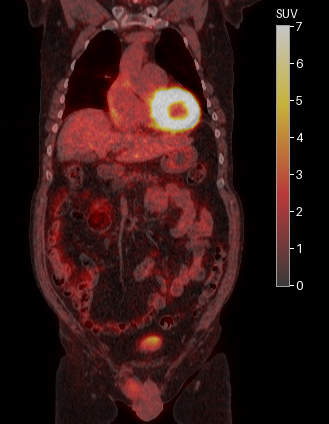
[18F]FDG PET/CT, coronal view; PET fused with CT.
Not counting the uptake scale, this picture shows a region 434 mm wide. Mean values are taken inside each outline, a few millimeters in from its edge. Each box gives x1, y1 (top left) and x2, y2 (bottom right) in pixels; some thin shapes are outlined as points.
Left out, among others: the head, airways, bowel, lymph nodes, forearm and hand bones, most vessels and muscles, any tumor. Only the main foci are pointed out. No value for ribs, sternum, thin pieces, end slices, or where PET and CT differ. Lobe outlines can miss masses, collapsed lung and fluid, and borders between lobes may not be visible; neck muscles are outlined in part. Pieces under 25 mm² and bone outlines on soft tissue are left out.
The plane lies in the front part of the trunk.
Urinary bladder x1=140 y1=338 x2=160 y2=350: peak SUV 4.4 in this picture. Gallbladder, x1=74 y1=152 x2=95 y2=162, SUVmean 1.2, below the liver. Liver, x1=57 y1=109 x2=190 y2=162, SUVmean 2.0. The right middle lobe is at x1=63 y1=79 x2=111 y2=117, SUVmean 0.5, well below the liver. Left upper lobe x1=156 y1=30 x2=205 y2=112: SUVmean 0.3, well below the liver. The right upper lobe is at x1=68 y1=32 x2=119 y2=83, SUVmean 0.4, well below the liver. Pancreas, x1=110 y1=173 x2=155 y2=192, SUVmean 1.2, below the liver. Stomach x1=161 y1=146 x2=197 y2=173 and x1=112 y1=167 x2=122 y2=175: SUVmean 1.5, below the liver. Myocardium, x1=149 y1=88 x2=198 y2=130, above SUV 7, the top of the scale. The right atrium is at x1=107 y1=77 x2=141 y2=130, SUVmean 2.3, above the liver. The left ventricle is at x1=161 y1=94 x2=191 y2=125, SUVmean 5.4, well above the liver. The right ventricle is at x1=140 y1=99 x2=151 y2=127, SUVmean 2.3, above the liver. Aorta x1=119 y1=41 x2=151 y2=98: SUVmean 1.7, similar to the liver. The main pulmonary artery is at x1=143 y1=64 x2=166 y2=89, SUVmean 1.4, below the liver. The left clavicle is at x1=146 y1=8 x2=156 y2=16. Right clavicle, x1=112 y1=8 x2=122 y2=20, SUVmean 0.6. Sternum at x1=120 y1=13 x2=153 y2=27. The right ribs are at x1=84 y1=41 x2=88 y2=48 and x1=71 y1=60 x2=74 y2=68 and x1=63 y1=79 x2=67 y2=87 and x1=60 y1=96 x2=64 y2=102 and x1=57 y1=109 x2=61 y2=117 and x1=52 y1=124 x2=56 y2=132 and x1=47 y1=146 x2=50 y2=155 and x1=46 y1=171 x2=50 y2=179. The left ribs are at x1=183 y1=38 x2=186 y2=46 and x1=194 y1=60 x2=198 y2=68 and x1=201 y1=81 x2=205 y2=89 and x1=206 y1=99 x2=209 y2=106 and x1=212 y1=113 x2=216 y2=119 and x1=215 y1=129 x2=219 y2=138 and x1=219 y1=154 x2=222 y2=164 and x1=218 y1=178 x2=222 y2=185.
On PET there is increased uptake at x1=148 y1=338 x2=156 y2=340, in or next to the urinary bladder (peak SUV 4.4 in this picture).